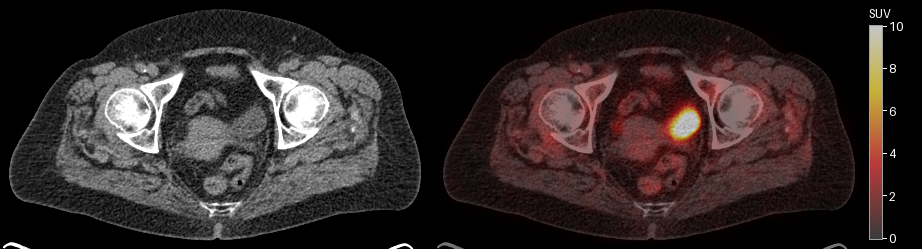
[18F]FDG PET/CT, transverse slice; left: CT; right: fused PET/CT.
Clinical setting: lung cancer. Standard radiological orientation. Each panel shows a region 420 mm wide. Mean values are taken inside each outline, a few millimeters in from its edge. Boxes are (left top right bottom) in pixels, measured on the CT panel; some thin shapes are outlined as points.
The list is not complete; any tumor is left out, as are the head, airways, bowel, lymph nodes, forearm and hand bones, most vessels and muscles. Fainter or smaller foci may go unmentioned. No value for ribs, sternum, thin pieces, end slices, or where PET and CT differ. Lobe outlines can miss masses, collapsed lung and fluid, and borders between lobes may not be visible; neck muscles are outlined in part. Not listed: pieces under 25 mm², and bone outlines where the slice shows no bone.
Pelvis.
| Structure | Location | Uptake |
|---|---|---|
| urinary bladder | (223 105 266 140) and (209 65 237 79) | peak above SUV 10, the top of the scale |
| left femoral artery | (289 59 299 69) | - |
| right femoral artery | (135 63 145 72) | - |
| left femoral vein | (278 62 288 73) | - |
| right femoral vein | (146 63 157 76) | - |
| left gluteus maximus | (245 146 376 213) | SUVmean 0.8 |
| right gluteus maximus | (60 156 194 215) | SUVmean 0.7 |
| left gluteus medius | (343 143 351 149) | - |
| right gluteus medius | (71 125 93 156) | SUVmean 1.1 |
| right gluteus minimus | (86 133 113 150) | - |
| left iliopsoas | (297 62 327 81) | SUVmean 0.8 |
| right iliopsoas | (106 66 137 82) | SUVmean 1.1 |
| left hip bone around the acetabulum | outline 249,68 296,82 287,98 282,97 281,105 285,100 285,110 294,122 314,126 314,135 293,147 278,149 274,105 258,87 | SUVmean 1.3 |
| right hip bone around the acetabulum | outline 180,71 184,75 176,92 162,105 157,125 157,152 137,149 120,138 123,131 141,125 148,113 151,100 142,95 140,86 161,82 | SUVmean 1.4 |
| coccyx or lowest sacrum | (203 202 239 212) | - |
| left femur | (283 84 329 129) | SUVmean 0.9 |
| right femur | (104 88 150 132) | SUVmean 0.9 |